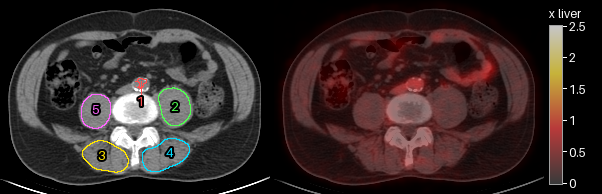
PET/CT with FDG, axial slice; left: CT; right: fused PET/CT.
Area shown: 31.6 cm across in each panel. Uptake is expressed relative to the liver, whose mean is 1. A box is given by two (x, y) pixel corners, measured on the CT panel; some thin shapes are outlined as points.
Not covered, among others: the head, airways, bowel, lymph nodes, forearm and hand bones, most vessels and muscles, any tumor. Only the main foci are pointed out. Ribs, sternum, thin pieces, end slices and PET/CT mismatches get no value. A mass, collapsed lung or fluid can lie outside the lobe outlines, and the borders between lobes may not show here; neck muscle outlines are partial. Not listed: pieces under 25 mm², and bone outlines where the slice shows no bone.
Abdominal level.
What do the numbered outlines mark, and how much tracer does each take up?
1: aorta
2: left psoas, mean uptake 0.3 times the liver's
3: right deep back muscles, mean uptake 0.3 times the liver's
4: left deep back muscles, mean uptake 0.3 times the liver's
5: right psoas, mean uptake 0.3 times the liver's
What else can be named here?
Vertebrae (parts of two levels): (113, 94)-(156, 122) and (111, 127)-(124, 140) and (144, 127)-(158, 143) and outline (121, 134) (125, 134) (134, 142) (146, 134) (153, 144) (140, 147) (137, 150) (138, 160) (133, 164) (132, 151) (116, 143)